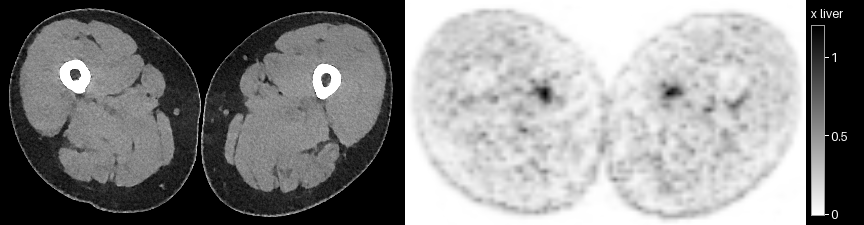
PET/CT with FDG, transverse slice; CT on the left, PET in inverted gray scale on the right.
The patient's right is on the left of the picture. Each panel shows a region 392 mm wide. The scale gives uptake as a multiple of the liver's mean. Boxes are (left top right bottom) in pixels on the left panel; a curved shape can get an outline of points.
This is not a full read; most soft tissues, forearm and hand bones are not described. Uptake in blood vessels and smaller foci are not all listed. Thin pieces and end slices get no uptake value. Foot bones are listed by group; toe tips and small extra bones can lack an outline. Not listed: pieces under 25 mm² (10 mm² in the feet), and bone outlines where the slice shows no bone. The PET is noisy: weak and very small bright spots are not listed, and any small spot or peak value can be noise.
Thigh level.
Left femur, (313 62 341 98), mean uptake 0.1 times the liver's. Right femur (59 57 91 92): mean uptake 0.1 times the liver's.